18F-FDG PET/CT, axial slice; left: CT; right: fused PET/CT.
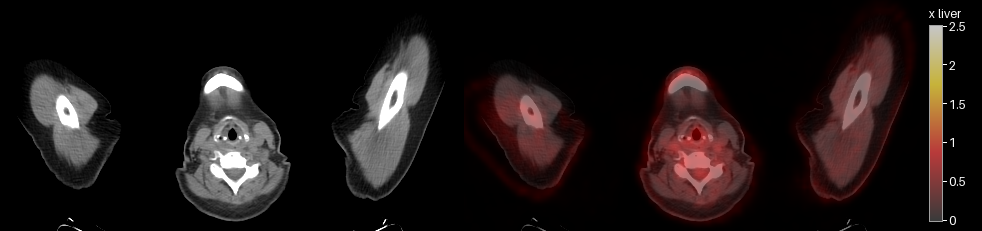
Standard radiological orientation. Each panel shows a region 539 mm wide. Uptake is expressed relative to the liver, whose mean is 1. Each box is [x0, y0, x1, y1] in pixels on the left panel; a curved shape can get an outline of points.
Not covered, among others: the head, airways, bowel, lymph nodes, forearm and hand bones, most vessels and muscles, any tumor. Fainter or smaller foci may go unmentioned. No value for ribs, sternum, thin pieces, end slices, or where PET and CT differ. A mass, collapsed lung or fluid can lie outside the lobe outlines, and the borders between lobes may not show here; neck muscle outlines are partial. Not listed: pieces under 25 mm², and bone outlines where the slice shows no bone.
Level of the middle cervical spine.
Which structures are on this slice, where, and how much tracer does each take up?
[{"structure": "left deep back muscles (part)", "location": "[241, 180, 260, 198]", "uptake": "mean uptake 0.4 times the liver's"}, {"structure": "right deep back muscles (part)", "location": "[206, 179, 227, 198]", "uptake": "mean uptake 0.4 times the liver's"}, {"structure": "left humerus", "location": "[379, 73, 406, 127]", "uptake": "mean uptake 0.3 times the liver's"}, {"structure": "right humerus", "location": "[56, 96, 77, 127]", "uptake": "mean uptake 0.5 times the liver's"}, {"structure": "cervical vertebrae (parts of two levels)", "location": "[209, 151, 241, 163] and outline 242,158 248,167 258,164 257,173 245,179 235,193 223,178 213,173 210,166 214,164 230,180 237,181 246,172 246,168 223,167 221,160 236,164"}]